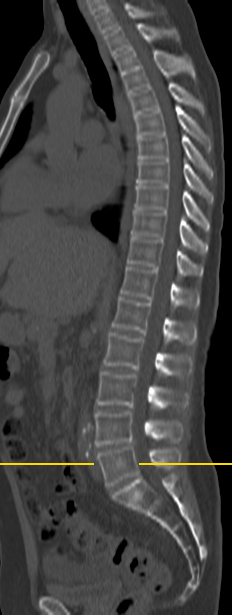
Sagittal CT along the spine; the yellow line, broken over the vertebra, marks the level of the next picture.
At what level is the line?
The line runs through the body of L5.
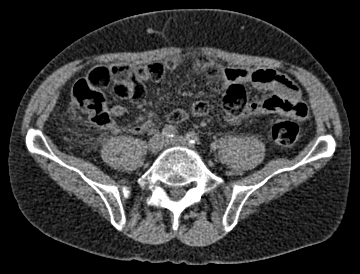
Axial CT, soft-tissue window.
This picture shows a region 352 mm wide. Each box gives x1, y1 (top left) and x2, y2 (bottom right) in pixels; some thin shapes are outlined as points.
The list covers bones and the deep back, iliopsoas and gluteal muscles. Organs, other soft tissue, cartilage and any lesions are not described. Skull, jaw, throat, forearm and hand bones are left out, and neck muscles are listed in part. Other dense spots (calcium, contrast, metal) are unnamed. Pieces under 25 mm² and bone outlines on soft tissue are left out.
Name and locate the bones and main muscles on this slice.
On this slice:
L5 vertebra: x1=139 y1=147 x2=221 y2=229
Left ilium: outline 322,135 330,135 335,141 333,152 280,172 252,190 239,210 236,223 226,232 223,216 234,185 258,184 279,168 301,161
Right ilium: outline 31,127 41,131 48,146 60,158 98,184 116,187 125,218 121,229 112,224 102,196 81,175 28,149 26,133
Sacrum: x1=123 y1=187 x2=130 y2=197
Left deep back muscles: x1=183 y1=208 x2=221 y2=244
Right deep back muscles: x1=128 y1=204 x2=170 y2=241
Left gluteus medius: outline 317,159 324,161 318,174 243,217 243,207 255,191
Right gluteus medius: outline 35,158 59,165 81,179 101,199 105,215 98,214 90,204 60,186 38,166
Left psoas: x1=214 y1=136 x2=262 y2=170
Left iliacus: outline 311,141 313,143 307,152 298,160 277,167 250,183 240,181 274,159 296,155
Right psoas: x1=102 y1=136 x2=145 y2=167
Right iliacus: outline 55,150 90,162 104,171 110,180 92,178 84,170 60,157